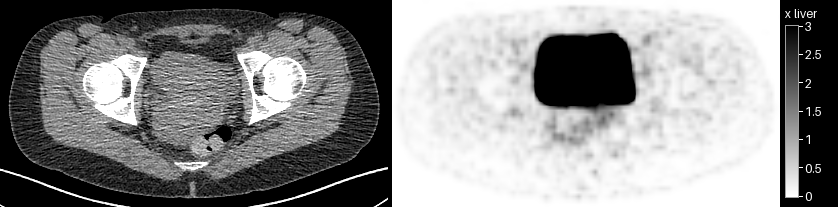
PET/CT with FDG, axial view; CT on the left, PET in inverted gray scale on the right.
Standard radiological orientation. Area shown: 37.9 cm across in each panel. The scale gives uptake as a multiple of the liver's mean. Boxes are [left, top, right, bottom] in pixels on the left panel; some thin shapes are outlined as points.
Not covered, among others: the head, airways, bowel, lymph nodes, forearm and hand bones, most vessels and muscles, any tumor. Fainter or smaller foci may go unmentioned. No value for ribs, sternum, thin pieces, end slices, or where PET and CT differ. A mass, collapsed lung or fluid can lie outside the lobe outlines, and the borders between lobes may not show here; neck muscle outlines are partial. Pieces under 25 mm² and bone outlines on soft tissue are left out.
Pelvis.
Outlined structures:
- Bladder: [180, 71, 230, 104]; peak above the display maximum of 3 x liver
- Left external iliac or femoral artery: [254, 32, 263, 41]
- Right external iliac or femoral artery: [117, 35, 124, 42]
- Left external iliac or femoral vein: [247, 37, 255, 47]
- Right external iliac or femoral vein: [125, 39, 135, 48]
- Left gluteus maximus: outline 341,100 340,121 326,135 273,153 230,175 217,176 211,170 231,149 251,137 312,117; about 0.2 x liver
- Right gluteus maximus: outline 45,100 67,119 96,123 146,146 172,165 173,175 159,178 98,151 59,141 45,127; about 0.2 x liver
- Left gluteus medius: [308, 59, 344, 113]; about 0.3 x liver
- Right gluteus medius: [40, 52, 81, 119]; about 0.3 x liver
- Left gluteus minimus: outline 314,55 320,60 323,78 317,93 302,105 299,102 311,82; about 0.4 x liver
- Right gluteus minimus: [67, 75, 92, 110]
- Left iliopsoas muscle: [261, 29, 293, 53]; about 0.3 x liver
- Right iliopsoas muscle: [90, 33, 121, 54]; about 0.4 x liver
- Left pelvic bone around the acetabulum: outline 253,51 264,52 270,57 266,67 265,62 255,75 256,87 261,94 268,94 264,89 276,97 289,97 289,105 250,124 253,97 237,54; about 0.6 x liver
- Right pelvic bone around the acetabulum: [96, 54, 146, 124]; about 0.6 x liver
- Coccyx or lowest sacrum: [181, 162, 204, 170]
- Left femur: [262, 57, 306, 100]; about 0.3 x liver
- Right femur: [83, 62, 123, 103]; about 0.2 x liver
On PET there is increased uptake at [142, 33, 243, 109], in or next to the bladder (peak above the display maximum of 3 x liver). The bladder's uptake reaches beyond its CT outline.